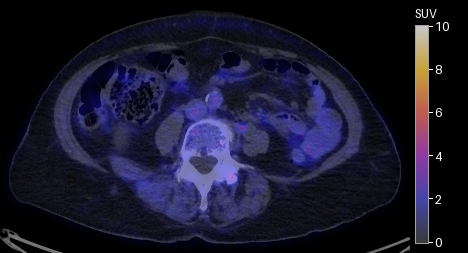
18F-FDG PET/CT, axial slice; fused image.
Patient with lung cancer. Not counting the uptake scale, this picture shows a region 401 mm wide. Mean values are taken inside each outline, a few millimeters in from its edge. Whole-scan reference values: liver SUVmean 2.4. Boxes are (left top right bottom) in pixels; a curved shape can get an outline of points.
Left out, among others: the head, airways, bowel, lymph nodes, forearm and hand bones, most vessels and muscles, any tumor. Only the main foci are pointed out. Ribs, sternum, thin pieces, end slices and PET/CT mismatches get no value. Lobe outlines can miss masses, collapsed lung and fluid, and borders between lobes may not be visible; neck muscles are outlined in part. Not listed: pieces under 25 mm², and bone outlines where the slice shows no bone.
The slice passes through the abdomen.
On this slice:
Right kidney: (114 126 128 148)
Aorta: (206 90 222 108); mean SUV 2.3, similar to the liver
IVC: (185 98 205 119); mean SUV 2.1, similar to the liver
Left paraspinal muscles: (211 176 268 222); mean SUV 0.9
Right paraspinal muscles: (137 177 196 220); mean SUV 1.3
Left psoas muscle: (239 124 267 155); mean SUV 0.8
Right psoas muscle: (156 113 182 153); mean SUV 0.8
Vertebra: (178 120 251 209); mean SUV 1.8